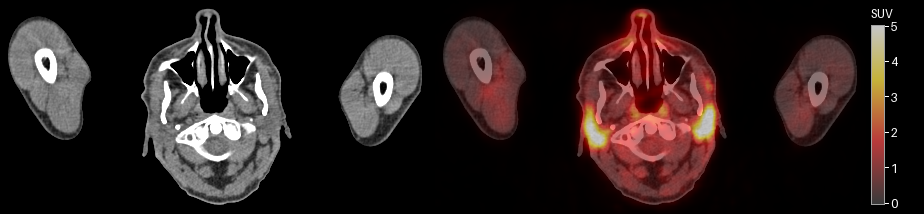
[18F]FDG PET/CT, transverse slice; left: CT; right: fused PET/CT.
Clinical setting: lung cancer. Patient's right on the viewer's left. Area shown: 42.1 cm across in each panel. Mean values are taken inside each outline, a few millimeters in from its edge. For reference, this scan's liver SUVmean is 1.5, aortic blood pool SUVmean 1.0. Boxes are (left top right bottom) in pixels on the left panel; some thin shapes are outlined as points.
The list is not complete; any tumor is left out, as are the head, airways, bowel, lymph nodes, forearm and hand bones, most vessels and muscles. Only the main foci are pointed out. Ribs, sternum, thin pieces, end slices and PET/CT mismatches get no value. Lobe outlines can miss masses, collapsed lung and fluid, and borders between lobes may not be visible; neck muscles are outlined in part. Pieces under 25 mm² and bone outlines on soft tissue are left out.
Level of the upper cervical spine.
| Structure | Location | Uptake |
|---|---|---|
| left humerus | (373 70 392 106) | SUVmean about 0.4 |
| right humerus | (35 47 56 83) | SUVmean about 0.5 |
| cervical vertebrae (parts of two levels) | outline 212,116 239,123 239,138 236,139 226,135 222,122 208,123 207,138 196,147 211,156 228,154 219,161 206,158 194,145 175,139 189,126 and (211 122 221 133) and (242 123 254 133) | SUVmean about 1.6 |
A focus of increased uptake lies at the level of the upper neck, far left of the midline, at (256 104 280 139); peak over SUV 5, where the scale ends. A focus of increased uptake lies at the level of the upper neck, far right of the midline, at (148 107 174 148); peak over SUV 5, where the scale ends. A focus of increased uptake lies at the level of the upper neck, left of the midline, next to the spine, at (225 106 231 114); peak SUV 2.9 in this picture. A focus of increased uptake lies at the level of the upper neck, right of the midline, next to the spine, at (197 111 203 117); peak SUV 2.8 in this picture.